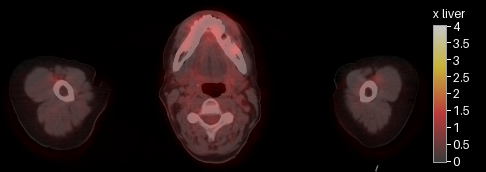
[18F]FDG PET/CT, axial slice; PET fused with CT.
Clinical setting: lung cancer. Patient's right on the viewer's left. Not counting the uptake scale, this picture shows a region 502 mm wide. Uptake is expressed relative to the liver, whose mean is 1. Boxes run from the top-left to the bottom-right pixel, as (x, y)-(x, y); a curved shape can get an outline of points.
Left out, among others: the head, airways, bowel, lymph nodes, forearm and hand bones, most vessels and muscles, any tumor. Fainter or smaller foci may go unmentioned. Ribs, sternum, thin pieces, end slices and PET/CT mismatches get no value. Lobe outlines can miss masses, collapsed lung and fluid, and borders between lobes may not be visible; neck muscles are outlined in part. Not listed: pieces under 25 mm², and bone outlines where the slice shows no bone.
Level of the middle cervical spine.
| Structure | Location | Uptake |
|---|---|---|
| left humerus | (360, 80)-(377, 101) | mean uptake 0.4 times the liver's |
| right humerus | (53, 80)-(73, 100) | mean uptake 0.4 times the liver's |
| cervical vertebrae (parts of two levels) | (202, 99)-(218, 113) and outline (190, 113) (196, 114) (208, 125) (218, 122) (225, 113) (230, 113) (232, 119) (220, 126) (214, 132) (213, 139) (209, 140) (205, 128) (197, 120) (192, 122) (188, 120) | - |